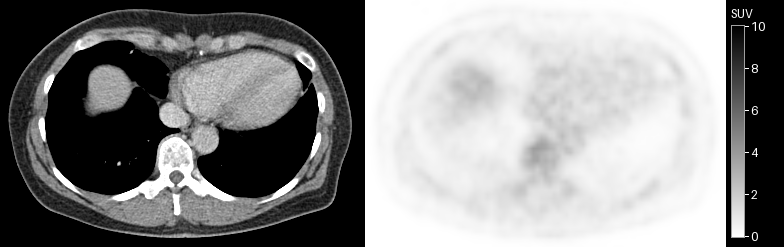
[18F]FDG PET/CT, axial slice; CT on the left, PET in inverted gray scale on the right.
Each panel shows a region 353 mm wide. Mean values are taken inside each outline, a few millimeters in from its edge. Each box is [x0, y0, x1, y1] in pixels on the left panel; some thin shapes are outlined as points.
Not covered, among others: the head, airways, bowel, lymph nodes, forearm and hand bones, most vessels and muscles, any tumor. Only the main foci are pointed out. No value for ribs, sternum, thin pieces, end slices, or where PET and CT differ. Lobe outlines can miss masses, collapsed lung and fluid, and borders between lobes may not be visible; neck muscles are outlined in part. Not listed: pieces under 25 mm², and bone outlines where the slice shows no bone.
Lower chest and upper abdomen.
Liver [87, 65, 132, 113]: SUVmean about 2.4. The left lower lobe is at [198, 92, 317, 196], SUVmean about 0.4. Right lower lobe, [46, 51, 172, 193], SUVmean about 0.7. Right middle lobe outline 104,42 128,42 133,51 159,60 166,69 165,95 147,90 119,59 99,51 84,50: SUVmean about 0.5. Left upper lobe: [297, 63, 316, 95]. Myocardium, [217, 62, 299, 127], SUVmean about 1.2. Left ventricle [252, 71, 291, 108]: SUVmean about 1.3. Right ventricle, [184, 51, 280, 110], SUVmean about 1.4. The aorta is at [192, 125, 219, 153], SUVmean about 1.9. The inferior vena cava is at [158, 102, 188, 127], SUVmean about 1.7. The left deep back muscles are at [181, 193, 239, 222], SUVmean about 1.0. Right deep back muscles [115, 193, 172, 221]: SUVmean about 1.0. The vertebrae (parts of two levels) are at [144, 137, 206, 198] and [175, 196, 179, 215], SUVmean about 2.9. Right ribs at [76, 42, 83, 48] and [44, 74, 54, 91] and [40, 117, 45, 139] and [53, 168, 77, 192] and [140, 181, 150, 192] and [112, 189, 137, 199]. The left ribs are at [297, 52, 314, 68] and [318, 92, 323, 110] and [312, 132, 320, 156] and outline 194,170 212,186 234,197 234,199 221,199 207,193 194,176 and [263, 179, 297, 201].